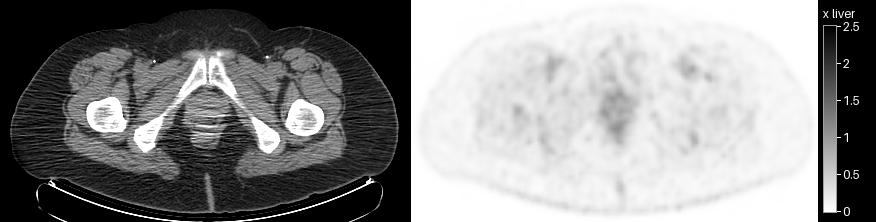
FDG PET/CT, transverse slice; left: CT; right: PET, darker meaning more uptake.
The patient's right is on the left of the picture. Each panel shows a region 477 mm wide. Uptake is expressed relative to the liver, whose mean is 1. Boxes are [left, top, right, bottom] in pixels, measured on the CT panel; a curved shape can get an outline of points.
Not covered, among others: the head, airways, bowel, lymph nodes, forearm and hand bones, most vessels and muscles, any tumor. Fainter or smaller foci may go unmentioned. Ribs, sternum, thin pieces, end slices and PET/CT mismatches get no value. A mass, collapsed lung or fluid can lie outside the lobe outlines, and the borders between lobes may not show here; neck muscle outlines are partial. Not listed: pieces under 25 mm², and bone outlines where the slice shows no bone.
The slice passes through the pelvis.
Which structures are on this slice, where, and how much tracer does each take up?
| Structure | Location | Uptake |
|---|---|---|
| left gluteus maximus | [238, 133, 342, 177] | mean uptake 0.2 times the liver's |
| right gluteus maximus | [69, 132, 177, 177] | mean uptake 0.2 times the liver's |
| left iliopsoas | [287, 83, 299, 100] | - |
| right iliopsoas | [113, 79, 127, 98] | mean uptake 0.4 times the liver's |
| left pubic bone | outline 216,52 222,53 220,58 225,74 243,108 209,81 208,63 | mean uptake 0.4 times the liver's |
| left ischium | [250, 117, 279, 153] | mean uptake 0.3 times the liver's |
| right pubic bone | outline 199,54 205,61 205,82 168,109 190,75 | mean uptake 0.5 times the liver's |
| right ischium | [134, 111, 166, 151] | mean uptake 0.3 times the liver's |
| left femur | [286, 99, 323, 135] | mean uptake 0.3 times the liver's |
| right femur | [86, 97, 125, 132] | mean uptake 0.4 times the liver's |